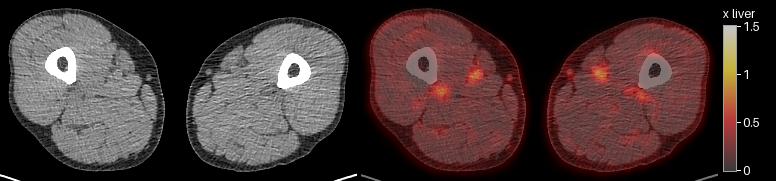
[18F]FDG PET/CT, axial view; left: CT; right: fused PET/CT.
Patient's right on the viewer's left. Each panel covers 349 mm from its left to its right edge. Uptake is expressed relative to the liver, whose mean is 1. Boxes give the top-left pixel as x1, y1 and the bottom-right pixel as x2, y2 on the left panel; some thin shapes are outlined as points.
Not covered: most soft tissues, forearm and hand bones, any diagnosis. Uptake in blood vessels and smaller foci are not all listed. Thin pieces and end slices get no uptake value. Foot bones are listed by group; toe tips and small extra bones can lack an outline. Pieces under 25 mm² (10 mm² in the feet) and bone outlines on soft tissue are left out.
Thighs.
Left femur, x1=277 y1=53 x2=310 y2=89, about 0.1 x liver. The right femur is at x1=45 y1=47 x2=76 y2=84, about 0.1 x liver.